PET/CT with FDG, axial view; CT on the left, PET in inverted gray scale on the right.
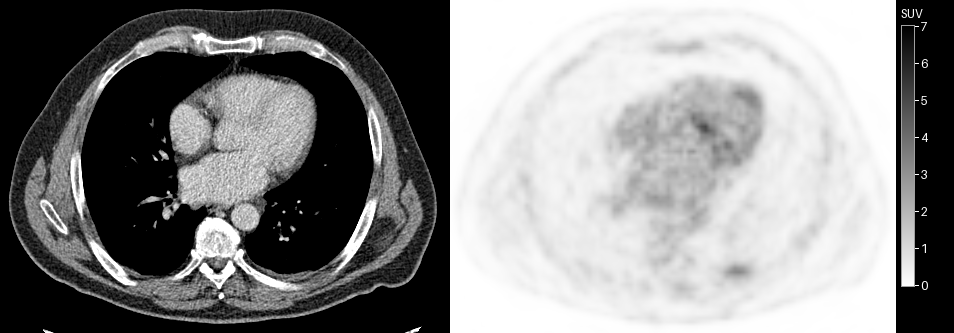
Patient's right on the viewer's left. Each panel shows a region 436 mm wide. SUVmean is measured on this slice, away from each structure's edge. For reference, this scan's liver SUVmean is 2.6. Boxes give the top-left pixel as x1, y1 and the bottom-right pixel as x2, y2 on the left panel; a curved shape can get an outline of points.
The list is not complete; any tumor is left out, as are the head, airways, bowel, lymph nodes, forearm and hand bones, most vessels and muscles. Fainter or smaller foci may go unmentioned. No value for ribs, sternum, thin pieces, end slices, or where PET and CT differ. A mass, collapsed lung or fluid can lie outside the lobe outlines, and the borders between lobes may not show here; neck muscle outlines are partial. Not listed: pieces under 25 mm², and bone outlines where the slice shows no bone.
Thoracic level.
Outlined structures:
- Left lower lobe: x1=246 y1=178 x2=369 y2=277; SUVmean about 0.7, well below the liver
- Right lower lobe: x1=90 y1=179 x2=205 y2=274; SUVmean about 0.6, well below the liver
- Right middle lobe: x1=81 y1=53 x2=228 y2=211; SUVmean about 0.5, well below the liver
- Left upper lobe: x1=241 y1=53 x2=371 y2=191; SUVmean about 0.4, well below the liver
- Right upper lobe: x1=135 y1=53 x2=165 y2=61
- Myocardium: outline 293,82 306,85 314,95 317,123 300,160 286,171 276,171 270,162 289,148 301,129 304,114 301,98 287,94 258,131 253,131 239,119 281,85; SUVmean about 2.5, similar to the liver
- Left atrium: x1=187 y1=147 x2=269 y2=201; SUVmean about 1.9, below the liver
- Right atrium: x1=169 y1=101 x2=211 y2=154; SUVmean about 2.1, below the liver
- Left ventricle: x1=238 y1=95 x2=303 y2=161; SUVmean about 2.3, similar to the liver
- Right ventricle: x1=203 y1=73 x2=283 y2=120; SUVmean about 1.7, below the liver
- Aorta: x1=230 y1=204 x2=260 y2=231 and x1=213 y1=122 x2=238 y2=149; SUVmean about 2.1, below the liver
- Left deep back muscles: x1=226 y1=278 x2=272 y2=301; SUVmean about 1.0
- Right deep back muscles: x1=164 y1=278 x2=212 y2=298; SUVmean about 0.8
- Right scapula: outline 43,200 52,206 64,225 65,232 58,229 46,215 41,206 41,201
- Sternum: x1=206 y1=37 x2=254 y2=53
- Vertebrae (parts of two levels): x1=196 y1=219 x2=237 y2=257 and x1=223 y1=262 x2=234 y2=271 and x1=199 y1=264 x2=211 y2=271 and x1=201 y1=270 x2=234 y2=286
- Right ribs: x1=96 y1=56 x2=129 y2=91 and x1=72 y1=156 x2=83 y2=218 and outline 92,244 105,252 123,270 125,277 135,282 134,285 122,283 110,274 96,257 and x1=172 y1=251 x2=199 y2=279
- Left ribs: x1=332 y1=56 x2=343 y2=67 and x1=369 y1=110 x2=380 y2=163 and outline 372,201 374,211 360,245 336,271 346,257 341,255 364,209 and outline 239,250 242,252 243,260 251,268 276,282 283,282 285,285 270,285 246,272 235,261